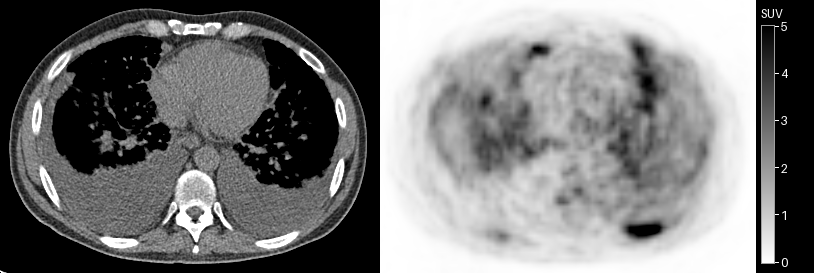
PET/CT with FDG, axial slice; CT on the left, PET in inverted gray scale on the right.
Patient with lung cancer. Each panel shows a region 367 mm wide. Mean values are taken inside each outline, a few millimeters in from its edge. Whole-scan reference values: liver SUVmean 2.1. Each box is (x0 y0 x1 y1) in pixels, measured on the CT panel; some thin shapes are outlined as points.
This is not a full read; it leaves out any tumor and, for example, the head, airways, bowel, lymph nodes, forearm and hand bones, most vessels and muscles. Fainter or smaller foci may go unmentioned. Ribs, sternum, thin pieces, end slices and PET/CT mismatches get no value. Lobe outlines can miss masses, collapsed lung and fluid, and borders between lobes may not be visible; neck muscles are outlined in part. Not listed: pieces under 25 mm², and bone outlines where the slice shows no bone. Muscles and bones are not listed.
The slice passes through the chest.
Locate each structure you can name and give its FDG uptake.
Structures:
Myocardium: outline 238,53 260,58 267,66 270,85 256,119 234,134 223,134 214,126 236,123 254,105 261,85 260,69 248,60 235,63 208,96 202,112 198,108 198,96 218,67; SUVmean 2.4, similar to the liver
Left atrium: (203 115 211 125)
Right atrium: (149 64 196 123); SUVmean 1.5, below the liver
Left ventricle: (203 61 260 126); SUVmean 2.0, similar to the liver
Right ventricle: (169 41 239 95); SUVmean 1.6, below the liver
Aorta: (194 146 220 171); SUVmean 1.5, below the liver
Inferior vena cava: (158 110 187 126)
A focus of increased uptake lies in the chest, left of the midline, next to a left rib, at (247 224 281 237); peak above SUV 5, the top of the scale. A focus of increased uptake lies in the chest, right of the midline, at (152 46 166 53); peak above SUV 5, the top of the scale. Focal uptake in the chest, right of the midline, at (102 97 108 106): peak SUV 4.7 in this picture.